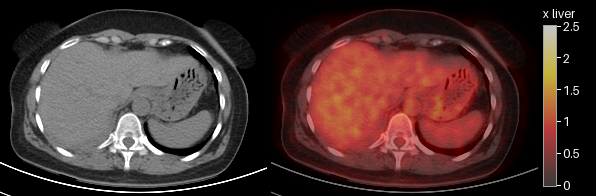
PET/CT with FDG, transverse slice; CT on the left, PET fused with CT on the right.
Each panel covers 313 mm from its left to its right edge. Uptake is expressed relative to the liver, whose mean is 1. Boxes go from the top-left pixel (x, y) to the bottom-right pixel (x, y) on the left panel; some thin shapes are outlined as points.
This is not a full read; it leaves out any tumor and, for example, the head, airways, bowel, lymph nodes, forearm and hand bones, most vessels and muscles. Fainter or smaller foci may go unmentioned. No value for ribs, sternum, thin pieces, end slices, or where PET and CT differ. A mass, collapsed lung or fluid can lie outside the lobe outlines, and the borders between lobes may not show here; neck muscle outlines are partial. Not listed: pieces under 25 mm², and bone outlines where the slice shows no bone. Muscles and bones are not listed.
Level of the lung bases and upper abdomen.
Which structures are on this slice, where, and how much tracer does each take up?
Anatomy and uptake:
Liver: (41, 42) to (193, 145); mean uptake on this slice 1.0 times the whole liver's mean
Lower lobe of the left lung: outline (145, 128) (149, 137) (159, 146) (165, 148) (190, 148) (205, 140) (207, 141) (198, 150) (190, 154) (177, 155) (160, 150) (153, 145) (146, 134) and (198, 57) to (212, 70) and (215, 79) to (217, 87)
Upper lobe of the left lung: (189, 47) to (202, 57)
Spleen: (149, 110) to (211, 147); about 0.8 x liver
Stomach with its contents: (150, 65) to (205, 120); about 0.9 x liver
Aorta: (136, 97) to (150, 115) and (132, 97) to (138, 110)